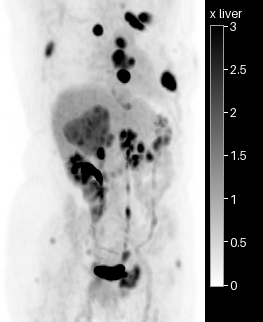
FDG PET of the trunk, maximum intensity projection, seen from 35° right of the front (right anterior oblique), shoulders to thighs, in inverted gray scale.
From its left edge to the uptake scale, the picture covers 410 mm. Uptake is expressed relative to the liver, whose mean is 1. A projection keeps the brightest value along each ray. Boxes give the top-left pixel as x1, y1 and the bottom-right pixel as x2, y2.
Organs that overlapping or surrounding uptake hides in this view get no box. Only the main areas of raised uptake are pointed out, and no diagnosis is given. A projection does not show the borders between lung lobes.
Organs that stand out:
Left kidney: x1=114 y1=126 x2=148 y2=177; peak above 3 times the liver's mean, the top of the scale
Right kidney: x1=62 y1=144 x2=103 y2=190; peak above 3 times the liver's mean, the top of the scale
Urinary bladder: x1=91 y1=264 x2=140 y2=287; peak above 3 times the liver's mean, the top of the scale
Focal uptake in the chest, left of the midline, at x1=115 y1=69 x2=131 y2=85: peak above 3 times the liver's mean, the top of the scale. There is a focus of increased uptake in the chest, right of the midline (peak above 3 times the liver's mean, the top of the scale), at x1=92 y1=24 x2=104 y2=36. A focus of increased uptake lies in the lower chest or upper abdomen, left of the midline, at x1=159 y1=69 x2=177 y2=92; peak above 3 times the liver's mean, the top of the scale. A focus of increased uptake lies in the left lung field, in or next to the left lower lobe, at x1=110 y1=49 x2=135 y2=70; peak above 3 times the liver's mean, the top of the scale. Focal uptake in the chest, left of the midline, at x1=123 y1=11 x2=145 y2=29: peak above 3 times the liver's mean, the top of the scale. A focus of increased uptake lies over the left deep back muscles, at x1=96 y1=146 x2=106 y2=159; peak above 3 times the liver's mean, the top of the scale.
Further increased uptake at x1=88 y1=179 x2=105 y2=202, x1=152 y1=136 x2=162 y2=150, x1=145 y1=151 x2=154 y2=160, x1=97 y1=204 x2=103 y2=215 and x1=125 y1=206 x2=131 y2=217 (brightest of these: peak above 3 times the liver's mean, the top of the scale) lies outside the named organs, though on this projection it may overlap them. There is also increased uptake at x1=122 y1=251 x2=129 y2=260 on this projection (peak uptake 2.4 times the liver's mean).